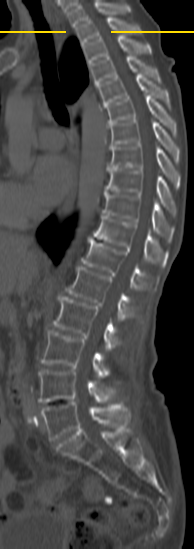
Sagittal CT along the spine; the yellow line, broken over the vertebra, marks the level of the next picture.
The line runs through the body of T2.
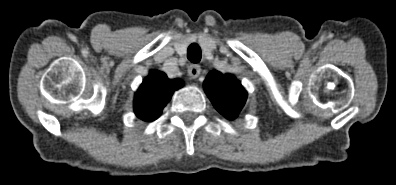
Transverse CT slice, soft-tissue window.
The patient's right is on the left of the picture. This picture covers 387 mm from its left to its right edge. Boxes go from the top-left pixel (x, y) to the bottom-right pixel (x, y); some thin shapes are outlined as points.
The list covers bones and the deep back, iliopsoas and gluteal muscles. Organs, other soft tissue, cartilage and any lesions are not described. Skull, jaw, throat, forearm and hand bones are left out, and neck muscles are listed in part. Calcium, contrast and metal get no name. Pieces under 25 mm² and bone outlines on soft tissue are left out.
[{"structure": "T2 vertebra", "location": "(172, 86) to (205, 111) and (176, 120) to (205, 154)"}, {"structure": "part of T3", "location": "(158, 124) to (172, 137) and (206, 124) to (218, 134) and (172, 117) to (182, 123) and (195, 117) to (205, 122)"}, {"structure": "left 1st rib", "location": "(241, 80) to (252, 91)"}, {"structure": "left 2nd rib", "location": "(246, 115) to (257, 128)"}, {"structure": "left 3rd rib", "location": "(217, 120) to (235, 133)"}, {"structure": "right 1st rib", "location": "(132, 77) to (142, 90)"}, {"structure": "right 2nd rib", "location": "(124, 113) to (134, 126)"}, {"structure": "right 3rd rib", "location": "(145, 109) to (170, 133)"}, {"structure": "left clavicle", "location": "outline (228, 40) (240, 42) (257, 55) (282, 99) (298, 116) (292, 116) (284, 109) (267, 79) (234, 50)"}, {"structure": "right clavicle", "location": "outline (162, 34) (168, 34) (171, 37) (169, 41) (150, 55) (135, 61) (136, 55)"}, {"structure": "left humerus", "location": "(308, 64) to (353, 113)"}, {"structure": "right humerus", "location": "(40, 57) to (85, 104)"}, {"structure": "left scapula", "location": "(286, 82) to (301, 113) and (331, 107) to (357, 129)"}, {"structure": "right scapula", "location": "(65, 85) to (104, 114) and (39, 111) to (60, 135)"}, {"structure": "left deep back muscles", "location": "(195, 130) to (222, 151)"}, {"structure": "right deep back muscles", "location": "(156, 130) to (183, 151)"}]